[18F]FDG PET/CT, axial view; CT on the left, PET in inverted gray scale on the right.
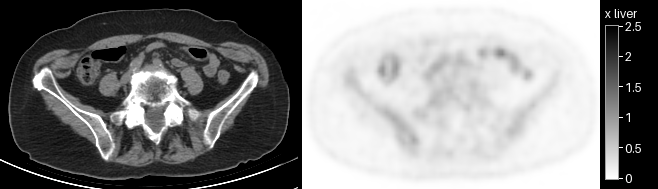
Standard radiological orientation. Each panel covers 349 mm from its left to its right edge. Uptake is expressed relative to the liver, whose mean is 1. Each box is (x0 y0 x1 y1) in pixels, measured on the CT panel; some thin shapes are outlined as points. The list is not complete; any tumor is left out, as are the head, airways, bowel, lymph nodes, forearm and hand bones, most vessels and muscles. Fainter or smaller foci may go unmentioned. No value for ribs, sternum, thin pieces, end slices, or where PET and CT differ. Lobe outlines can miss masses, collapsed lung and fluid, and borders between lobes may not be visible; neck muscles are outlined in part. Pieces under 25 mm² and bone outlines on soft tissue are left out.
Pelvis.
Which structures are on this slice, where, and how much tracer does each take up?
[{"structure": "left common iliac artery", "location": "(154 58 161 65)"}, {"structure": "right common iliac artery", "location": "(129 56 142 70)"}, {"structure": "left common iliac vein", "location": "(147 63 158 67)"}, {"structure": "right iliac vein", "location": "(121 69 132 82)"}, {"structure": "left deep back muscles", "location": "(163 129 201 162)", "uptake": "mean uptake 0.3 times the liver's"}, {"structure": "right deep back muscles", "location": "(117 131 151 164)", "uptake": "mean uptake 0.3 times the liver's"}, {"structure": "left gluteus medius", "location": "(226 117 233 126)"}, {"structure": "right gluteus medius", "location": "outline 44,93 52,96 80,120 89,129 92,138 85,138 58,116 45,103 42,97", "uptake": "mean uptake 0.2 times the liver's"}, {"structure": "left psoas", "location": "(181 68 201 93)", "uptake": "mean uptake 0.2 times the liver's"}, {"structure": "right psoas", "location": "(100 74 120 95)", "uptake": "mean uptake 0.2 times the liver's"}, {"structure": "right iliacus", "location": "(65 93 92 110)"}, {"structure": "left ilium", "location": "outline 252,73 257,76 255,85 225,118 211,146 204,137 210,114 229,101", "uptake": "mean uptake 0.5 times the liver's"}, {"structure": "right ilium", "location": "outline 45,68 50,71 59,91 68,101 101,119 113,143 107,158 101,155 95,136 86,123 54,95 34,85 35,75", "uptake": "mean uptake 0.6 times the liver's"}, {"structure": "sacrum", "location": "(144 125 165 143) and (111 111 125 123) and (190 111 197 117)"}, {"structure": "vertebra", "location": "(124 75 188 107) and (168 114 177 125) and (130 115 141 126)", "uptake": "mean uptake 0.5 times the liver's"}]